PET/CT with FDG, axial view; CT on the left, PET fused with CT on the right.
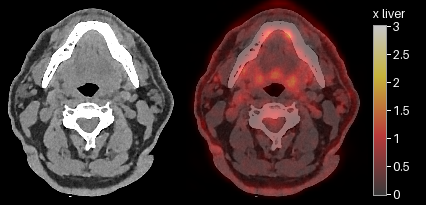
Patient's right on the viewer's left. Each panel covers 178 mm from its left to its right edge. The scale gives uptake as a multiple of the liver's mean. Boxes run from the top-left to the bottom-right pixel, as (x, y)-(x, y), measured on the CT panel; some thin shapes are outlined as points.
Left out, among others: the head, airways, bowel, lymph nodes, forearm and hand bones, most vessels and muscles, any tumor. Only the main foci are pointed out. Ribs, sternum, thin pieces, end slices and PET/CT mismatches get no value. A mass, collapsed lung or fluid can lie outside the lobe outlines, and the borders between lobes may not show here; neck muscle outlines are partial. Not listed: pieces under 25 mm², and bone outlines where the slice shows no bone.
Level of the middle cervical spine.
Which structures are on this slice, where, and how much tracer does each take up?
Cervical vertebra: (60, 102)-(116, 150); mean uptake 0.7 times the liver's